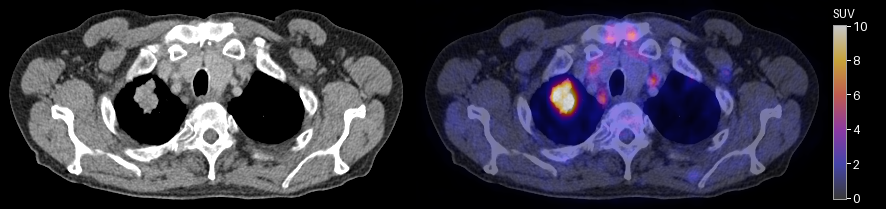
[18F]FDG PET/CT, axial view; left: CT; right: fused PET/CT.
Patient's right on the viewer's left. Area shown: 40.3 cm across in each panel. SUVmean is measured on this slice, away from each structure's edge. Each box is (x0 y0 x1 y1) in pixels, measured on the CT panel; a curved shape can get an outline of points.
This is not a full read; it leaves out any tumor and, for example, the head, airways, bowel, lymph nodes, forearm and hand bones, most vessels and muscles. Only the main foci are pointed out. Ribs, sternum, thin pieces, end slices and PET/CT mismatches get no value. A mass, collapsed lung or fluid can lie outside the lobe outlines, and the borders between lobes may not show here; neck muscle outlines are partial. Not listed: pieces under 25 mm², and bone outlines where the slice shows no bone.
Level of the thoracic inlet.
The left upper lobe is at (228 73 302 143), SUVmean about 0.9. Right upper lobe (115 79 185 144): SUVmean about 1.3. Left thyroid lobe, (208 52 231 89), SUVmean about 1.8. The right thyroid lobe is at (182 53 207 80). Left deep back muscles (218 150 248 175): SUVmean about 0.6. The right deep back muscles are at (171 150 205 176), SUVmean about 0.9. Left clavicle, (223 38 246 59), SUVmean about 1.5. The right clavicle is at (167 43 186 60). Left scapula outline 360,105 364,106 364,116 355,117 350,122 348,134 339,149 347,170 336,172 330,154 315,155 300,166 288,185 283,184 307,156 327,149 341,136 345,111: SUVmean about 0.8. Right scapula outline 54,105 72,112 74,132 89,148 120,157 136,166 138,173 109,157 86,154 80,158 80,172 71,172 68,167 75,156 74,146 66,123 52,116: SUVmean about 0.9. Sternum: (169 22 235 43). Vertebrae (parts of two levels), (190 102 225 120) and outline 222,113 225,113 226,132 235,141 218,153 212,165 214,178 210,178 209,161 200,149 184,149 176,154 175,147 195,134 195,124 211,121, SUVmean about 1.7. The right ribs are at (128 47 156 79) and (101 97 114 133) and outline 187,121 191,125 190,133 160,155 150,160 138,160 126,152 166,144 183,130. Left ribs: outline 255,39 264,40 260,49 284,73 284,79 275,78 257,66 260,47 and (300 88 316 113) and (229 117 236 130) and (292 130 311 149).
There is a focus of increased uptake in the right lung field, in or next to the right upper lobe (peak over SUV 10, where the scale ends), at (132 76 165 119). Focal uptake at the edge of the sternum, at (209 30 230 61): peak SUV 6.0 in this picture. Focal uptake in the lower neck or upper chest, left of the midline, next to the left thyroid lobe and the left upper lobe, at (232 72 243 88): peak SUV 6.0 in this picture. A focus of increased uptake lies in the lower neck or upper chest, right of the midline, next to the right upper lobe, at (181 87 191 107); peak SUV 5.5 in this picture. Focal uptake at the edge of the sternum, at (190 35 201 46): peak SUV 5.1 in this picture. There is a focus of increased uptake in the lower neck or upper chest, right of the midline, next to the right thyroid lobe and the right clavicle (peak SUV 5.0 in this picture), at (171 56 187 80).